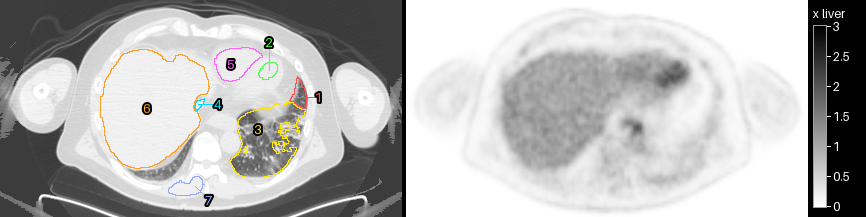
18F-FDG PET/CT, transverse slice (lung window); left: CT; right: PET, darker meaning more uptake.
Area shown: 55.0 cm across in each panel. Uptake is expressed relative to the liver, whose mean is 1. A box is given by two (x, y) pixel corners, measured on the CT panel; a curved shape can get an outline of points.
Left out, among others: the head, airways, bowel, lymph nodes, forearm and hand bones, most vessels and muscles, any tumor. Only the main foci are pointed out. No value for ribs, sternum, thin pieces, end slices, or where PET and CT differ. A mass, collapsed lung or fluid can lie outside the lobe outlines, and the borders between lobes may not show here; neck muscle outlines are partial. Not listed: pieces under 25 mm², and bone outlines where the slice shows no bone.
Lower chest and upper abdomen.
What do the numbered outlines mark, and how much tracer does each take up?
1: left upper lobe
2: left ventricle, mean uptake 1.7 times the liver's
3: left lower lobe, mean uptake 0.4 times the liver's
4: inferior vena cava
5: right ventricle, mean uptake 1.0 times the liver's
6: liver, mean uptake on this slice 1.1 times the whole liver's mean
7: right deep back muscles, mean uptake 0.3 times the liver's
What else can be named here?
Right lower lobe: outline (194, 133) (183, 162) (171, 177) (158, 182) (141, 178) (129, 170) (154, 168) (170, 162); mean uptake 0.3 times the liver's
Myocardium: (236, 57)-(283, 99); mean uptake 1.4 times the liver's
Aorta: (220, 133)-(239, 153); mean uptake 0.9 times the liver's
Left deep back muscles: (210, 177)-(245, 196); mean uptake 0.3 times the liver's
Left humerus: (358, 90)-(373, 104); mean uptake 0.2 times the liver's
Right humerus: (33, 83)-(48, 98); mean uptake 0.2 times the liver's
Sternum: (192, 27)-(218, 36)
Vertebrae (parts of three levels): (200, 133)-(207, 136) and (194, 142)-(220, 161) and (187, 166)-(227, 182) and (205, 183)-(208, 192); mean uptake 0.7 times the liver's
Right ribs: (111, 50)-(118, 61) and (95, 77)-(100, 92) and (95, 112)-(99, 129) and outline (110, 159) (116, 162) (138, 182) (160, 187) (144, 188) (132, 183) (115, 169)
Left ribs: (274, 44)-(283, 54) and (296, 61)-(302, 71) and (308, 85)-(313, 97) and (304, 120)-(309, 136) and outline (297, 159) (292, 169) (276, 182) (266, 186) (256, 186) (270, 182)
There is a focus of increased uptake in the chest, left of the midline, next to the left lower lobe and the aorta (peak uptake 1.8 times the liver's mean), at (234, 123)-(235, 130).